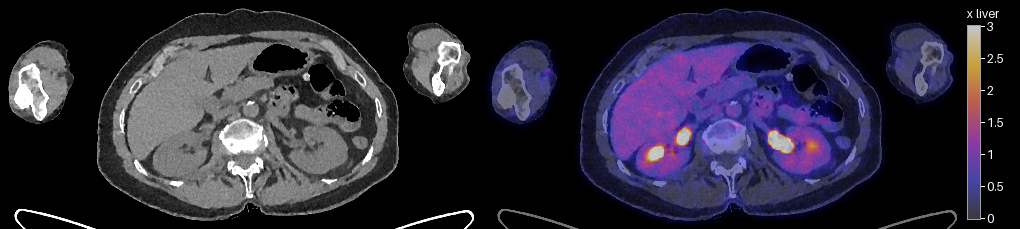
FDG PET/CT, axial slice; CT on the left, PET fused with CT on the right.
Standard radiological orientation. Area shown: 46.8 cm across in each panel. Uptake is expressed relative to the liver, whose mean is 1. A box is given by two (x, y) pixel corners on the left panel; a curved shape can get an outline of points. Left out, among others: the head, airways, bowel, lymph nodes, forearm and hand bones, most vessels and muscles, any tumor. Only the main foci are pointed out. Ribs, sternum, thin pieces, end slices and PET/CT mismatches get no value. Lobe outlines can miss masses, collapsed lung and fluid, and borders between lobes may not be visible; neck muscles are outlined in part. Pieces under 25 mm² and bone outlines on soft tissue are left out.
Abdomen.
[{"structure": "left kidney", "location": "(291, 126)-(347, 173)", "uptake": "mean uptake 1.2 times the liver's"}, {"structure": "right kidney", "location": "(153, 131)-(206, 176)", "uptake": "mean uptake 1.9 times the liver's"}, {"structure": "liver", "location": "(127, 42)-(266, 158)", "uptake": "here 1.0 times the whole liver's mean"}, {"structure": "pancreas", "location": "(224, 74)-(270, 101)", "uptake": "mean uptake 0.7 times the liver's"}, {"structure": "stomach", "location": "(248, 42)-(312, 76)", "uptake": "mean uptake 0.2 times the liver's"}, {"structure": "aorta", "location": "(242, 100)-(258, 116)"}, {"structure": "inferior vena cava", "location": "(215, 108)-(229, 118)"}, {"structure": "left deep back muscles", "location": "(255, 167)-(312, 202)", "uptake": "mean uptake 0.2 times the liver's"}, {"structure": "right deep back muscles", "location": "(181, 177)-(242, 205)", "uptake": "mean uptake 0.2 times the liver's"}, {"structure": "left psoas", "location": "(270, 135)-(279, 154)"}, {"structure": "right psoas", "location": "(212, 141)-(219, 160)"}, {"structure": "left humerus", "location": "(431, 40)-(461, 95)", "uptake": "mean uptake 0.1 times the liver's"}, {"structure": "right humerus", "location": "(19, 63)-(48, 119)", "uptake": "mean uptake 0.1 times the liver's"}, {"structure": "vertebrae (parts of two levels)", "location": "(219, 120)-(267, 153) and (256, 157)-(264, 168) and (225, 159)-(233, 171) and (231, 163)-(258, 198)", "uptake": "mean uptake 0.7 times the liver's"}, {"structure": "right ribs", "location": "(130, 80)-(140, 93) and (120, 111)-(123, 130) and (135, 160)-(146, 174) and (170, 181)-(182, 185)"}, {"structure": "left ribs", "location": "(355, 72)-(365, 86) and (375, 98)-(380, 116) and (363, 147)-(373, 163) and (321, 180)-(336, 182)"}]
On PET there is increased uptake at (285, 130)-(310, 152) and (326, 143)-(331, 147), in or next to the left kidney (brightest of these: peak over 3 x liver, where the scale ends). Increased uptake in or close to the right kidney lies at (163, 145)-(180, 161) and (193, 127)-(207, 145); highest among them: peak over 3 x liver, where the scale ends.